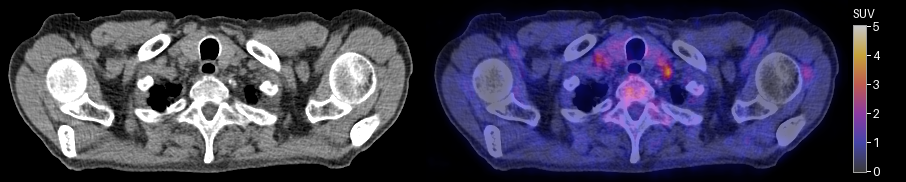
FDG PET/CT, axial view; CT on the left, PET fused with CT on the right.
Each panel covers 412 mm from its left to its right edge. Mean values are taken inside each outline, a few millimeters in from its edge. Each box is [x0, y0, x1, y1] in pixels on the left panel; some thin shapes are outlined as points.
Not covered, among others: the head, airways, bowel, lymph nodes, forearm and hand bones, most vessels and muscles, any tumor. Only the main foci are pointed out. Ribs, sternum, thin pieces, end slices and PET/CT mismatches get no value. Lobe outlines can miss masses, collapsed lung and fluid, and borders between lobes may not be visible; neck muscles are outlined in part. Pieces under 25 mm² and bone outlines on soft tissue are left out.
Level of the thoracic inlet.
The left upper lobe is at [247, 88, 253, 97]. The right upper lobe is at [150, 85, 178, 108]. The left thyroid lobe is at [216, 34, 234, 67], SUVmean 1.3. Right thyroid lobe, [181, 32, 206, 61], SUVmean 1.6. Left deep back muscles [216, 126, 247, 154]: SUVmean 0.9. Right deep back muscles, [170, 125, 203, 153], SUVmean 0.8. Left clavicle, [246, 40, 280, 73], SUVmean 0.6. Right clavicle, [137, 34, 169, 62], SUVmean 0.7. Left humerus [329, 52, 376, 106]: SUVmean 0.3. The right humerus is at [46, 58, 87, 104], SUVmean 0.3. The left scapula is at [306, 94, 354, 122] and [350, 115, 379, 146], SUVmean 0.6. Right scapula, [59, 93, 113, 125] and [57, 125, 75, 156], SUVmean 0.6. Vertebrae (parts of two levels) [190, 77, 227, 102] and outline 193,101 200,103 205,120 212,120 222,103 227,103 247,120 246,125 230,122 215,132 213,157 209,162 204,161 207,143 201,129 187,120 174,120: SUVmean 1.7. The right ribs are at [139, 77, 153, 90] and outline 182,99 186,99 187,100 187,103 186,105 182,109 180,109 176,111 173,111 170,113 165,113 164,114 161,114 160,116 158,117 158,119 156,120 145,120 144,119 142,119 136,113 135,111 136,109 152,109 153,111 158,112 159,114 164,114 165,113 165,111 167,110 167,108 169,108 170,106 172,106. The left ribs are at [260, 81, 276, 94] and [233, 102, 275, 124].